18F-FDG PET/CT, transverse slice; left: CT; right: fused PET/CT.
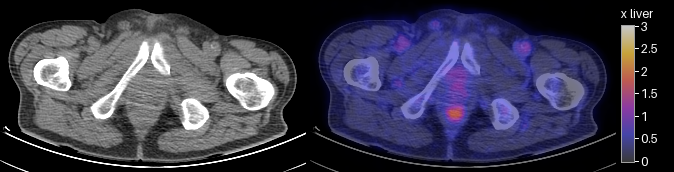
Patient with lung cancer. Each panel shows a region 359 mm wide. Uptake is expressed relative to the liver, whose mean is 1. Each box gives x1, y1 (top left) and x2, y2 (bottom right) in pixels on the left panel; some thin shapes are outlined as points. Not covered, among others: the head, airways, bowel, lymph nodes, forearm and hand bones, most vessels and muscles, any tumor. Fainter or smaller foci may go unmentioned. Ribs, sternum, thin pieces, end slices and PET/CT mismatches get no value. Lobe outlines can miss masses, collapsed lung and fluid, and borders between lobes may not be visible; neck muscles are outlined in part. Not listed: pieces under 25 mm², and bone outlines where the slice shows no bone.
The slice passes through the pelvis.
Left femoral artery at x1=213 y1=42 x2=218 y2=50. Left gluteus maximus, x1=160 y1=116 x2=262 y2=151, mean uptake 0.3 times the liver's. Right gluteus maximus x1=36 y1=96 x2=120 y2=145: mean uptake 0.3 times the liver's. The left iliopsoas is at x1=222 y1=51 x2=245 y2=69, mean uptake 0.3 times the liver's. Right iliopsoas: x1=64 y1=51 x2=77 y2=63. Left ischium x1=181 y1=98 x2=208 y2=129: mean uptake 0.6 times the liver's. Left pubic bone, x1=151 y1=40 x2=169 y2=75, mean uptake 0.5 times the liver's. Right ischium and pubic bone, outline 144,41 148,46 146,60 120,93 110,115 103,119 96,118 91,106 114,89, mean uptake 0.6 times the liver's. Left femur, x1=226 y1=73 x2=273 y2=109, mean uptake 0.3 times the liver's. Right femur, x1=33 y1=57 x2=69 y2=90, mean uptake 0.4 times the liver's.